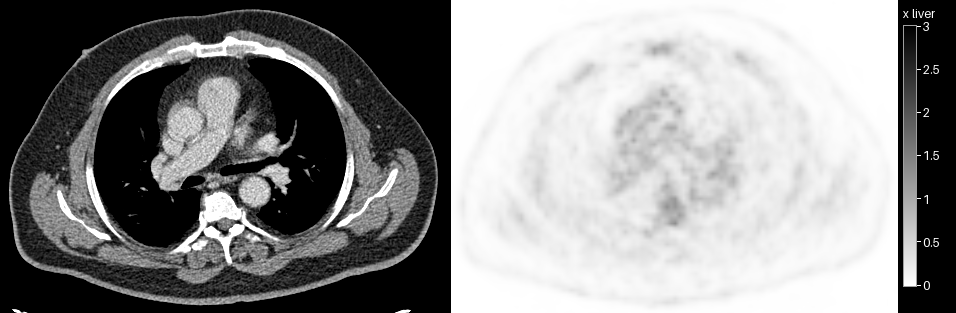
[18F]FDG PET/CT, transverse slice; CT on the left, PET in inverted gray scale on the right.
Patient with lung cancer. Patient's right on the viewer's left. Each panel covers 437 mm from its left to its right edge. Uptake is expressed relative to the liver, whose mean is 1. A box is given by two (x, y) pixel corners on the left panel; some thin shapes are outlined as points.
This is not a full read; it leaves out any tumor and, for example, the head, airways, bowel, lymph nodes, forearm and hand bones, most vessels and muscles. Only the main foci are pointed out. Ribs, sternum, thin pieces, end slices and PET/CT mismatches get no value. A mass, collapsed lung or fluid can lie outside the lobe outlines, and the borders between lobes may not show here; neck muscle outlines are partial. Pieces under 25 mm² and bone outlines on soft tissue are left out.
Chest.
Left lower lobe, (257, 183)-(329, 234), mean uptake 0.2 times the liver's. Right lower lobe, (140, 189)-(199, 245), mean uptake 0.3 times the liver's. The left upper lobe is at (250, 58)-(344, 204), mean uptake 0.2 times the liver's. Right upper lobe (94, 66)-(186, 241): mean uptake 0.2 times the liver's. Aorta, (168, 106)-(201, 137) and (239, 177)-(270, 205), mean uptake 0.6 times the liver's. Pulmonary artery (164, 75)-(235, 181) and (248, 149)-(283, 179): mean uptake 0.6 times the liver's. Left deep back muscles (231, 237)-(267, 262): mean uptake 0.2 times the liver's. The right deep back muscles are at (188, 242)-(223, 267), mean uptake 0.2 times the liver's. Left scapula at outline (393, 170) (396, 170) (396, 174) (388, 191) (384, 195) (373, 198) (361, 213) (347, 223) (339, 225) (348, 215) (358, 212) (366, 201) (380, 190). The right scapula is at outline (58, 193) (61, 194) (71, 213) (77, 219) (109, 238) (96, 236) (79, 221) (66, 215) (60, 206). The sternum is at (197, 40)-(227, 56). Vertebrae (parts of two levels), (205, 192)-(239, 221) and (230, 225)-(239, 230) and (205, 226)-(243, 260) and (205, 226)-(216, 233) and (193, 240)-(204, 248), mean uptake 1.0 times the liver's. Right ribs at (105, 64)-(149, 104) and outline (88, 169) (92, 174) (96, 193) (107, 221) (121, 238) (103, 221) (94, 204) (88, 187) and (173, 213)-(206, 251). Left ribs: outline (279, 50) (288, 57) (300, 61) (314, 74) (323, 78) (335, 94) (340, 107) (331, 99) (324, 86) (310, 74) (287, 60) (274, 57) and outline (351, 157) (352, 181) (346, 199) (340, 210) (324, 227) (341, 193) (347, 163) and (241, 213)-(271, 238).